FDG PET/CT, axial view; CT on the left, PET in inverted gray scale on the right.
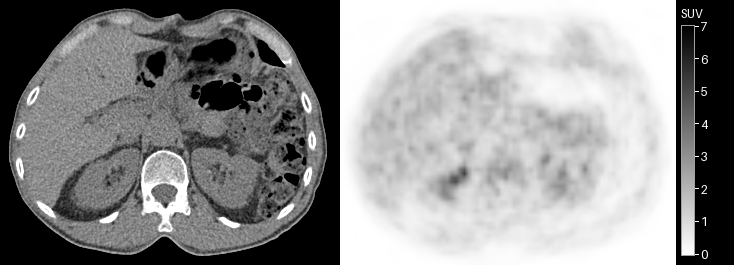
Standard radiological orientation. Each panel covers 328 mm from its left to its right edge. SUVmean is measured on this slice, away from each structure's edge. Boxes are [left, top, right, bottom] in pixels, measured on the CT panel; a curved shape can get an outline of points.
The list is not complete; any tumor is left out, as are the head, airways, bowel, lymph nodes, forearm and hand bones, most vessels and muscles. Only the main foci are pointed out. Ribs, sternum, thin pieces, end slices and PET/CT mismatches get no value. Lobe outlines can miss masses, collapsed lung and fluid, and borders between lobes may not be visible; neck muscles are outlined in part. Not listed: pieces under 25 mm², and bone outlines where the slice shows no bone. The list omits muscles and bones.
Abdomen.
| Structure | Location | Uptake |
|---|---|---|
| left adrenal gland | [185, 123, 201, 133] | - |
| right adrenal gland | [116, 138, 135, 145] | - |
| left kidney | [191, 148, 255, 207] | SUVmean 1.9 |
| right kidney | [76, 151, 138, 208] | SUVmean 1.9 |
| liver | [22, 29, 163, 205] | SUVmean 1.7 |
| left upper lobe | [258, 41, 280, 65] | - |
| pancreas | [176, 86, 200, 122] | SUVmean 1.4 |
| stomach | [141, 48, 178, 91] and [208, 38, 237, 68] | SUVmean 1.7 |
| aorta | [148, 118, 178, 145] | SUVmean 1.3 |
| inferior vena cava | [119, 117, 144, 139] | SUVmean 1.4 |
| portal and splenic vein | [96, 112, 110, 124] | - |
Increased uptake in or close to the right kidney lies at [110, 176, 118, 183] and [121, 169, 126, 176]; brightest of these: peak SUV 5.3 in this picture.